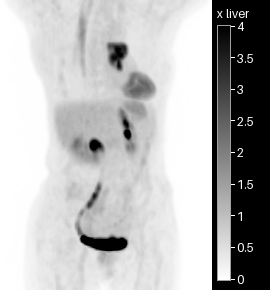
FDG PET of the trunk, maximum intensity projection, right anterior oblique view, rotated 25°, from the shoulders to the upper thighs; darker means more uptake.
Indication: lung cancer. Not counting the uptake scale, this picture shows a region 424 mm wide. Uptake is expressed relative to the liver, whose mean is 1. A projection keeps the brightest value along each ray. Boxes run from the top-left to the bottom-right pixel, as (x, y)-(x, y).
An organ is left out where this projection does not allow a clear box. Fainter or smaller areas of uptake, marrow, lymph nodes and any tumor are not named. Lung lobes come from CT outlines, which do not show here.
[{"structure": "heart", "location": "(101, 62)-(158, 105)", "uptake": "peak uptake 2.5 times the liver's mean"}, {"structure": "liver", "location": "(53, 99)-(147, 153)", "uptake": "projected value about 1.1 x the liver's mean"}, {"structure": "left kidney", "location": "(112, 102)-(140, 163)", "uptake": "peak above 4 times the liver's mean, the top of the scale"}, {"structure": "right kidney", "location": "(62, 133)-(99, 163)", "uptake": "peak above 4 times the liver's mean, the top of the scale"}, {"structure": "urinary bladder", "location": "(77, 229)-(129, 253)", "uptake": "peak above 4 times the liver's mean, the top of the scale"}]
Increased uptake in the left lung field, in or next to the left lower lobe covers (105, 42)-(128, 73) (peak above 4 times the liver's mean, the top of the scale). An area of increased uptake lies over the right deep back muscles, covering (78, 17)-(86, 50); peak uptake 1.8 times the liver's mean.
Further increased uptake at (85, 184)-(101, 208) (peak uptake 3.8 times the liver's mean) lies outside the named organs, though on this projection it may overlap them.